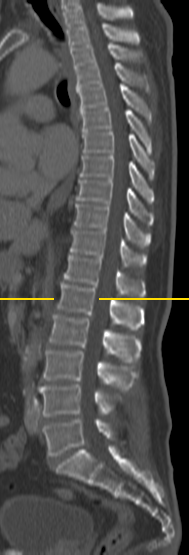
Sagittal CT along the spine; the yellow line, broken over the vertebra, marks the level of the next picture.
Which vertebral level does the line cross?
The slice is at L1.
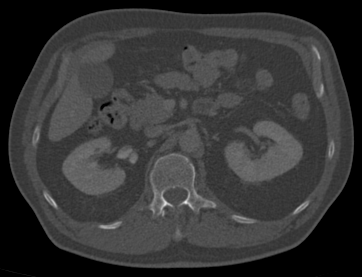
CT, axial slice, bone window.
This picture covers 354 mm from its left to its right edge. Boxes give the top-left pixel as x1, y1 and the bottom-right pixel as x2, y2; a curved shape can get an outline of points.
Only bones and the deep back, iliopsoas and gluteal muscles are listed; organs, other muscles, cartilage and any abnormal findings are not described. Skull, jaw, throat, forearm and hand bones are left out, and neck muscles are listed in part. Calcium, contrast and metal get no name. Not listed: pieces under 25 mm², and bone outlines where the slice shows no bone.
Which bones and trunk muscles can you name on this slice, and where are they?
[{"structure": "L1 vertebra", "location": "x1=147 y1=153 x2=216 y2=216"}, {"structure": "left 10th rib", "location": "x1=329 y1=139 x2=333 y2=156"}, {"structure": "left 11th rib", "location": "x1=294 y1=200 x2=308 y2=213"}, {"structure": "left 12th rib", "location": "x1=232 y1=216 x2=256 y2=223"}, {"structure": "right 10th rib", "location": "x1=32 y1=125 x2=39 y2=144"}, {"structure": "right 11th rib", "location": "x1=43 y1=191 x2=56 y2=207"}, {"structure": "right 12th rib", "location": "x1=98 y1=222 x2=120 y2=227"}, {"structure": "left deep back muscles", "location": "x1=184 y1=211 x2=268 y2=246"}, {"structure": "right deep back muscles", "location": "x1=84 y1=217 x2=171 y2=250"}, {"structure": "right psoas", "location": "x1=144 y1=187 x2=148 y2=193"}]